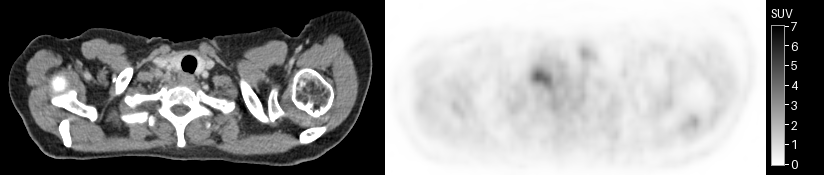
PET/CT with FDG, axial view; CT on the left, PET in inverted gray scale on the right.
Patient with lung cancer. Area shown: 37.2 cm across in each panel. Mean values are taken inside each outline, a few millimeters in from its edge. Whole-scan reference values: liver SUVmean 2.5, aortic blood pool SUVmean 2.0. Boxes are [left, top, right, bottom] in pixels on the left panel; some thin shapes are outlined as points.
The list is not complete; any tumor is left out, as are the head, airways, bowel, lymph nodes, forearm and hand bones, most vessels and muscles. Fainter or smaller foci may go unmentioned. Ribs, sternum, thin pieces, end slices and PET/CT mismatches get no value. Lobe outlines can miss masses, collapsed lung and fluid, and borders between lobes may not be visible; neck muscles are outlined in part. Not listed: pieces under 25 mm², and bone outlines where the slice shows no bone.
The slice passes through the thoracic inlet.
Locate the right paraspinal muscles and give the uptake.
At [151, 120, 173, 142]; mean SUV 0.9.
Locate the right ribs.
At [125, 92, 160, 106] and [122, 113, 146, 122].
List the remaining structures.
Left lobe of the thyroid: [185, 51, 206, 75]
Left scapula: [268, 92, 284, 122] and [300, 126, 325, 142]; mean SUV 1.1
Left rib: [202, 95, 233, 112]
Vertebrae (parts of two levels): outline 176,87 189,89 199,105 212,112 210,116 200,114 193,117 185,124 182,129 184,145 181,147 176,126 159,111 168,92 and [150, 117, 153, 125]; mean SUV 1.7
Right humerus: [49, 74, 70, 94]
Left clavicle: outline 243,83 255,95 271,122 263,122 251,112 243,95; mean SUV 0.7
Right lobe of the thyroid: [169, 52, 184, 71]
Right clavicle: [115, 69, 131, 95]
Left humerus: [292, 68, 333, 117]; mean SUV 0.5
Left paraspinal muscles: [186, 121, 210, 143]; mean SUV 1.0
Right scapula: outline 70,90 81,103 95,107 97,116 93,120 81,115 70,117 70,144 66,145 59,125 69,114 51,99 53,95; mean SUV 1.2
Focal uptake in the lower neck, right of the midline, at [149, 71, 164, 83]: SUV up to 4.4 here.